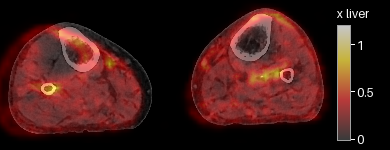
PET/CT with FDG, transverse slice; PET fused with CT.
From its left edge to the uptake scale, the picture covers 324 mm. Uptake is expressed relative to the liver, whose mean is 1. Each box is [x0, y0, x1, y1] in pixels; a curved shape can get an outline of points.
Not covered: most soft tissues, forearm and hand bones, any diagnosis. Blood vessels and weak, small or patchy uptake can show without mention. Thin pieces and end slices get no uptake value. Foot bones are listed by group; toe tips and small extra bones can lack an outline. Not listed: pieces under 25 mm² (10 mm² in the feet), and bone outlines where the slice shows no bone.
The slice passes through the lower legs.
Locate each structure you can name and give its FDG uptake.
| Structure | Location | Uptake |
|---|---|---|
| left fibula | [280, 67, 293, 82] | - |
| right fibula | [41, 83, 55, 94] | - |
| left tibia | [231, 14, 272, 60] | mean uptake 0.1 times the liver's |
| right tibia | [59, 26, 100, 71] | mean uptake 0.4 times the liver's |